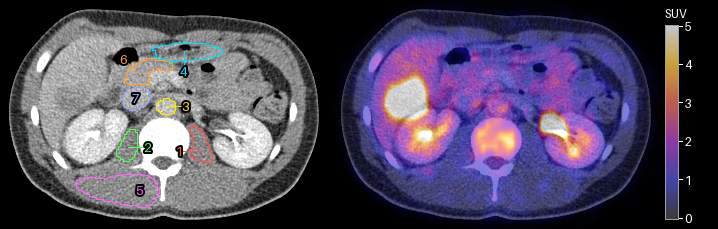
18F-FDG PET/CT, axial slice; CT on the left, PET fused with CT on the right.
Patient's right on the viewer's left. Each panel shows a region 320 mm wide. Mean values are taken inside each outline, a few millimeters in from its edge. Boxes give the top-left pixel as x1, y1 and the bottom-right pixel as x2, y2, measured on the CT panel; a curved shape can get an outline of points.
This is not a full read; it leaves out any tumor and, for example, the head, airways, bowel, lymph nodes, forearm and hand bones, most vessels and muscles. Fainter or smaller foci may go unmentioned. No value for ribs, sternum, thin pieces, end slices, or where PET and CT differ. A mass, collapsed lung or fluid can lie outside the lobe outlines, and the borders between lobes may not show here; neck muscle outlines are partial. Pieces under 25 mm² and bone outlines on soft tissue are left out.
Abdomen.
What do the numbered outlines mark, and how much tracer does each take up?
1: left psoas, SUVmean 0.8
2: right psoas, SUVmean 0.9
3: aorta, SUVmean 2.2, above the liver
4: stomach, SUVmean 1.2, below the liver
5: right deep back muscles, SUVmean 0.6
6: pancreas, SUVmean 1.6, below the liver
7: inferior vena cava, SUVmean 1.5, below the liver
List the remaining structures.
Left kidney: x1=213 y1=112 x2=271 y2=167; SUVmean 2.4, above the liver
Right kidney: x1=64 y1=109 x2=128 y2=164; SUVmean 3.0, above the liver
Liver: outline 92,35 119,38 123,42 105,57 103,94 94,99 91,83 84,76 56,89 55,110 66,119 58,147 52,147 44,136 39,116 41,83 59,52 72,41; SUVmean 1.9
Portal and splenic vein: x1=149 y1=69 x2=177 y2=84
Left deep back muscles: x1=169 y1=172 x2=245 y2=208; SUVmean 0.7
Vertebra: x1=140 y1=118 x2=188 y2=159 and outline 143,163 149,163 160,171 165,171 170,166 180,166 179,170 165,178 163,199 161,199 161,178 157,174 150,173 143,165 140,167; SUVmean 3.2
Right ribs: x1=38 y1=52 x2=49 y2=70 and x1=32 y1=106 x2=37 y2=122 and x1=53 y1=152 x2=65 y2=167
Left ribs: x1=290 y1=103 x2=296 y2=119 and x1=270 y1=145 x2=279 y2=157
On PET there is increased uptake at x1=208 y1=113 x2=235 y2=138 and x1=238 y1=146 x2=245 y2=155, in or next to the left kidney (brightest of these: peak above SUV 5, the top of the scale). On PET there is increased uptake at x1=84 y1=128 x2=106 y2=143, in or next to the right kidney (peak above SUV 5, the top of the scale).
There is also increased uptake at x1=53 y1=77 x2=95 y2=120 (peak above SUV 5, the top of the scale).